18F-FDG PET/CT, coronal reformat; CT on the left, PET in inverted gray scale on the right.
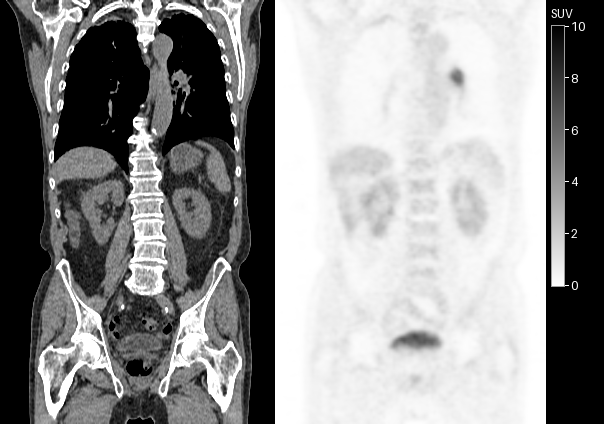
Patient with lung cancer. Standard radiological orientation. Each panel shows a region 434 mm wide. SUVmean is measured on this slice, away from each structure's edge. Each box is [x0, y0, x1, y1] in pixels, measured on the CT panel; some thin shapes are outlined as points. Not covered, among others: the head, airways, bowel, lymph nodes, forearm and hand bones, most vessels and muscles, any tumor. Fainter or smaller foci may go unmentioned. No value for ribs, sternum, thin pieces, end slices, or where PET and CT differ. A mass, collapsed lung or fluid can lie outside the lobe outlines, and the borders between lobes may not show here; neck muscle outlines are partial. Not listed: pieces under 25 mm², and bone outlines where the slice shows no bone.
The plane lies in the back part of the trunk.
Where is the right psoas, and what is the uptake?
At [105, 204, 129, 292]; SUVmean 0.6.
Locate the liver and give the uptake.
At [54, 146, 115, 181]; SUVmean 1.7.
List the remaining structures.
Left kidney: [173, 188, 210, 235]; SUVmean 2.1
Right gluteus minimus: outline 63,293 67,293 74,304 77,317 76,324 68,339 53,346 51,341 56,340 62,333 65,319 67,318; SUVmean 0.6
Pulmonary artery: [178, 73, 184, 82]
Left upper lobe: [159, 13, 219, 65]; SUVmean 0.3
Right humerus: [32, 0, 61, 22]; SUVmean 0.4
Left iliac vein: [156, 293, 172, 312]; SUVmean 1.5
Aorta: [151, 34, 172, 136]; SUVmean 1.4
Right clavicle: [71, 0, 88, 8]; SUVmean 0.7
Left psoas: [163, 201, 185, 286]; SUVmean 0.6
Right iliopsoas: [75, 285, 105, 310]; SUVmean 0.6
Right kidney: [81, 180, 123, 243]; SUVmean 2.1
Left humerus: [227, 0, 244, 7]
Left scapula: outline 203,0 226,0 233,8 239,8 239,40 244,66 241,98 237,97 239,73 228,24 218,10 206,8; SUVmean 0.6
Sacrum: [129, 287, 158, 294]; SUVmean 1.0
Vertebrae (parts of 13 levels): [134, 0, 142, 3] and [151, 0, 160, 3] and outline 125,0 131,4 139,4 145,17 150,14 153,4 160,4 161,7 156,11 155,22 153,20 137,20 136,11 128,7 and [138, 23, 153, 38] and [140, 38, 150, 46] and [137, 118, 141, 119] and [135, 124, 149, 138] and [132, 139, 152, 155] and [131, 158, 158, 173] and [129, 176, 161, 196] and [131, 199, 161, 219] and [133, 220, 164, 239] and [131, 242, 166, 262] and [128, 265, 162, 288]; SUVmean 1.4
Left gluteus medius: [214, 272, 236, 339]; SUVmean 0.6
Right ribs: outline 118,0 122,2 122,7 107,10 93,20 95,13 97,13 99,9 105,8 112,2 117,2 and [77, 30, 85, 38] and [67, 45, 73, 55] and [62, 62, 67, 72] and [59, 81, 64, 91] and [57, 99, 62, 112] and [53, 124, 57, 136] and [49, 150, 53, 160] and [49, 178, 53, 187] and [55, 208, 59, 217]
Right gluteus medius: [39, 272, 64, 348]; SUVmean 0.7
Stomach: [170, 143, 202, 172]; SUVmean 1.0
Left ilium, acetabulum and ischium: outline 219,257 226,261 230,269 225,269 221,274 203,310 202,327 207,339 202,342 193,340 185,345 182,352 189,363 188,365 180,365 174,368 167,381 167,391 161,397 159,395 159,381 166,376 170,367 180,327 180,317 184,311 188,310 206,294 213,277 214,263; SUVmean 0.7
Right femur: [38, 338, 99, 417]; SUVmean 0.5
Urinary bladder: [117, 334, 160, 350]; peak SUV 7.1 in this picture
Right iliac vein: [116, 295, 122, 301]
Right ilium, acetabulum and ischium: outline 60,259 66,259 68,263 71,284 78,297 100,317 100,329 111,372 122,386 120,397 115,391 112,375 109,371 104,367 95,367 93,365 93,362 98,359 95,347 85,340 74,340 73,336 78,325 77,310 63,282 62,274 56,267; SUVmean 0.7
Left iliopsoas: outline 208,272 211,272 211,280 207,290 188,309 183,309 180,305 182,296 187,291 192,291 198,287; SUVmean 0.6
Left ribs: outline 171,2 176,2 181,6 190,6 191,8 197,9 200,16 197,16 193,12 189,12 184,8 166,8 167,4 170,4 and [208, 24, 214, 31] and [218, 39, 223, 48] and [222, 54, 227, 65] and [224, 73, 230, 83] and [226, 90, 231, 102] and [231, 113, 235, 127] and [234, 137, 237, 149] and [236, 165, 239, 175] and [234, 197, 236, 205]
Right scapula: outline 75,4 81,11 80,20 62,24 54,48 54,39 46,37 43,23 53,23 63,6 70,9 and [45, 66, 51, 110]; SUVmean 0.8
Left lower lobe: [162, 60, 233, 153]; SUVmean 0.3
Left femur: [181, 338, 240, 412]; SUVmean 0.5
Left gluteus minimus: [204, 296, 221, 342]; SUVmean 0.7
Spleen: [195, 139, 230, 192]; SUVmean 1.1
Right lower lobe: [54, 60, 148, 172]; SUVmean 0.4
Right upper lobe: [68, 21, 139, 74]; SUVmean 0.3
There is a focus of increased uptake in the chest, left of the midline, next to the left lower lobe (peak SUV 5.6 in this picture), at [173, 69, 188, 85].